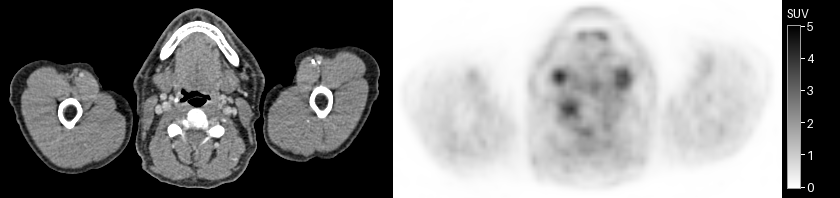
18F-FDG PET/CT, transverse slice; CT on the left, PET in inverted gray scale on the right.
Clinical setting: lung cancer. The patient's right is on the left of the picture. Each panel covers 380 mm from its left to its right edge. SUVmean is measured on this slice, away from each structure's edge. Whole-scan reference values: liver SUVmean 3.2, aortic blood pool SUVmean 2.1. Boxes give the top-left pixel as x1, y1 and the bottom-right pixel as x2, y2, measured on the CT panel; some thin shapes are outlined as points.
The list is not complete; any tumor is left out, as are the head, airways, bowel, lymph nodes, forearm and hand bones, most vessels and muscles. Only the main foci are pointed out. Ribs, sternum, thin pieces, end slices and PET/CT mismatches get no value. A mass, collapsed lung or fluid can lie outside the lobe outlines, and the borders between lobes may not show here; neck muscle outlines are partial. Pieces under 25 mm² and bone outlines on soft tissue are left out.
Level of the middle cervical spine.
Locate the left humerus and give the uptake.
At x1=310 y1=85 x2=332 y2=117; SUVmean 0.8.
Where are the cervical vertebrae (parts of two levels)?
At x1=188 y1=109 x2=205 y2=126 and x1=168 y1=124 x2=181 y2=135 and x1=211 y1=126 x2=222 y2=131 and x1=211 y1=130 x2=224 y2=137.
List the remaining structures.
Right humerus: x1=58 y1=98 x2=81 y2=128; SUVmean 0.6